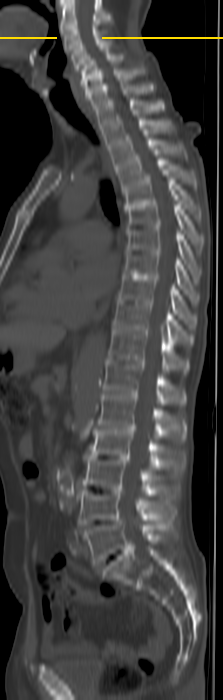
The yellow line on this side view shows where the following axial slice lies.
The line runs through the body of C3.
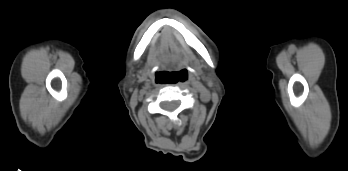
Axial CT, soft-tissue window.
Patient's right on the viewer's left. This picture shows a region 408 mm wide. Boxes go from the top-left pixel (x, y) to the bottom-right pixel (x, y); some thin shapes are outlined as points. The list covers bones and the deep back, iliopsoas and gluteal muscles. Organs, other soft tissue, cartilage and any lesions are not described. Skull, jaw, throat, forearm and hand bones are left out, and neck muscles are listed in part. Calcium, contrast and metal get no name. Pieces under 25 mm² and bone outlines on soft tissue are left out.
| Structure | Location |
|---|---|
| C3 vertebra | (147, 86) to (193, 120) |
| left humerus | (288, 74) to (307, 106) |
| right humerus | (46, 69) to (66, 100) |